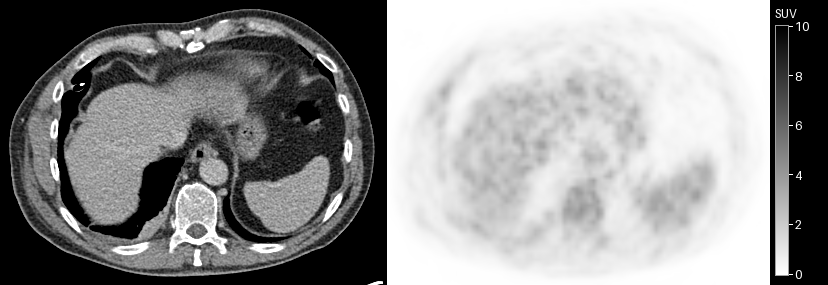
[18F]FDG PET/CT, axial slice; left: CT; right: PET, darker meaning more uptake.
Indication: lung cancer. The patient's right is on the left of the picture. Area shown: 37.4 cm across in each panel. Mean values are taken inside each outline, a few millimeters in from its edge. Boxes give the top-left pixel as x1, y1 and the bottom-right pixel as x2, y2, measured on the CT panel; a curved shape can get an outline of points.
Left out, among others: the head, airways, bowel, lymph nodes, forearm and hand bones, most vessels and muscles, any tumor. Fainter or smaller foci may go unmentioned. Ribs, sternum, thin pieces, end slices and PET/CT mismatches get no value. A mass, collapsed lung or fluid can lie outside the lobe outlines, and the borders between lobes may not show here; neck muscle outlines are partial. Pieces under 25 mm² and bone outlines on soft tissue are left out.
Lower chest and upper abdomen.
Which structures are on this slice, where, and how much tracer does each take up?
On this slice:
Liver: x1=65 y1=80 x2=204 y2=221; mean SUV 2.4
Lower lobe of the left lung: outline 227,197 230,212 241,227 256,236 274,237 274,240 254,241 239,235 228,223 224,213 224,200
Lower lobe of the right lung: outline 59,139 63,139 61,152 73,195 93,224 112,225 126,221 138,210 145,168 153,162 173,157 183,160 153,226 143,235 121,238 97,232 77,220 62,198; mean SUV 0.9
Middle lobe of the right lung: outline 93,60 89,87 76,105 66,135 59,138 62,97 74,89 74,76
Upper lobe of the left lung: x1=316 y1=62 x2=332 y2=81
Spleen: x1=244 y1=156 x2=329 y2=232; mean SUV 2.6
Stomach with its contents: x1=238 y1=119 x2=264 y2=158; mean SUV 2.2
Right ventricle: outline 242,64 258,65 261,72 233,89 224,87 217,95 211,95 210,91 226,82 234,68
Aorta: x1=199 y1=159 x2=227 y2=184; mean SUV 1.9
IVC: x1=159 y1=130 x2=186 y2=149; mean SUV 1.5
Left paraspinal muscles: x1=202 y1=247 x2=255 y2=266; mean SUV 0.9
Right paraspinal muscles: x1=138 y1=245 x2=192 y2=264; mean SUV 1.0
Sternum: x1=185 y1=41 x2=203 y2=51
Vertebrae (parts of two levels): x1=170 y1=184 x2=226 y2=253 and x1=194 y1=250 x2=200 y2=264; mean SUV 3.1
Right ribs: x1=53 y1=82 x2=63 y2=101 and x1=51 y1=120 x2=56 y2=138 and x1=51 y1=159 x2=58 y2=179 and x1=62 y1=208 x2=81 y2=232 and x1=114 y1=242 x2=149 y2=253
Left ribs: x1=318 y1=54 x2=337 y2=72 and x1=339 y1=94 x2=347 y2=112 and x1=345 y1=140 x2=350 y2=161 and x1=322 y1=194 x2=341 y2=221 and x1=250 y1=244 x2=281 y2=252